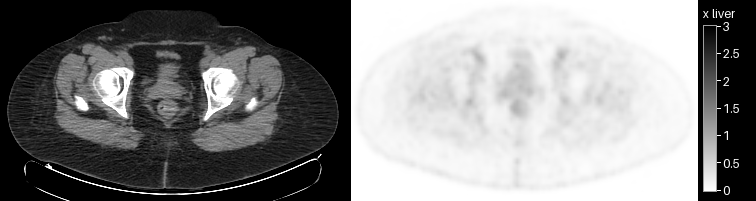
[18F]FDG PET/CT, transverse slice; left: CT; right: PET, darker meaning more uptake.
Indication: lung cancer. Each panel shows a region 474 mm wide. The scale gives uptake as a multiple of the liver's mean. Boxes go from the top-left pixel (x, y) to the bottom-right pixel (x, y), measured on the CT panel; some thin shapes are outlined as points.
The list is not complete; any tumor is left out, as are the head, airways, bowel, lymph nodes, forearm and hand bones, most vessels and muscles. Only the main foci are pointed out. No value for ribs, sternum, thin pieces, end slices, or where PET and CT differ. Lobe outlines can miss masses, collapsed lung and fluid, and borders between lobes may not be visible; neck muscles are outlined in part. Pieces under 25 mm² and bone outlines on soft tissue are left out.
Pelvis.
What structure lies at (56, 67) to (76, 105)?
Right gluteus medius, mean uptake 0.4 times the liver's.
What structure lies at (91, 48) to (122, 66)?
Right iliopsoas, mean uptake 0.3 times the liver's.
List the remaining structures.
Left hip bone around the acetabulum: (203, 68) to (231, 119); mean uptake 0.4 times the liver's
Left external iliac or femoral vein: (200, 57) to (209, 67)
Left gluteus minimus: (243, 66) to (258, 97); mean uptake 0.3 times the liver's
Right gluteus maximus: (58, 107) to (139, 147); mean uptake 0.3 times the liver's
Right external iliac or femoral artery: (119, 51) to (126, 56)
Urinary bladder: (170, 81) to (181, 93)
Left external iliac or femoral artery: (208, 53) to (214, 58)
Right external iliac or femoral vein: (124, 55) to (132, 66)
Right hip bone around the acetabulum: (103, 68) to (132, 117); mean uptake 0.6 times the liver's
Left gluteus medius: (258, 70) to (277, 105)
Left gluteus maximus: (194, 107) to (275, 150); mean uptake 0.2 times the liver's
Right gluteus minimus: (77, 82) to (84, 96)
Left iliopsoas: (211, 49) to (247, 67); mean uptake 0.3 times the liver's
Left femur: (214, 72) to (239, 97) and (248, 100) to (255, 108); mean uptake 0.1 times the liver's
Right femur: (93, 69) to (119, 98) and (77, 98) to (86, 109); mean uptake 0.3 times the liver's